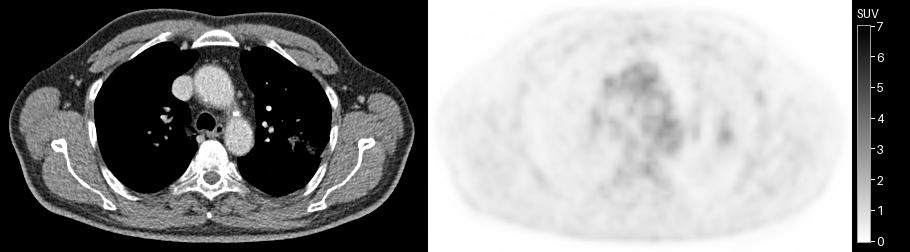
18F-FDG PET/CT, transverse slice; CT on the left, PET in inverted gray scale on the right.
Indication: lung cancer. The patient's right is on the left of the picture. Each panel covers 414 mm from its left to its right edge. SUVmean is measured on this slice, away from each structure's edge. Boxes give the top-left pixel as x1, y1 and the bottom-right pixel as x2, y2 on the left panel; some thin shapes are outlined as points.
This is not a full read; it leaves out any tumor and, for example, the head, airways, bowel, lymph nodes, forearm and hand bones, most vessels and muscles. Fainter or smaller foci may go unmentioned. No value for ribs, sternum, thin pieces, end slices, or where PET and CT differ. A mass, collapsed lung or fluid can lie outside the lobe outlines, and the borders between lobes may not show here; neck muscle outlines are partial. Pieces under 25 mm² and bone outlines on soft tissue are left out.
The slice passes through the chest.
Left lower lobe, x1=238 y1=152 x2=319 y2=194, SUVmean about 0.5. The right lower lobe is at x1=132 y1=174 x2=180 y2=191. Left upper lobe, x1=241 y1=47 x2=330 y2=157, SUVmean about 0.6. The right upper lobe is at x1=95 y1=43 x2=196 y2=186, SUVmean about 0.6. The aorta is at x1=195 y1=66 x2=233 y2=108 and x1=224 y1=118 x2=253 y2=154, SUVmean about 2.2. The left deep back muscles are at x1=215 y1=194 x2=251 y2=217, SUVmean about 0.8. The right deep back muscles are at x1=171 y1=194 x2=205 y2=217, SUVmean about 0.8. Left scapula at outline 367,138 373,139 374,143 362,152 358,168 344,183 327,194 324,208 310,210 311,204 319,202 330,188 342,182 355,168 359,156 358,142. The right scapula is at outline 58,139 63,139 66,143 69,164 74,173 110,201 113,208 105,208 101,196 83,185 71,173 64,154 52,147 52,142. Sternum at x1=193 y1=30 x2=237 y2=47. The vertebrae (parts of two levels) are at x1=200 y1=141 x2=225 y2=156 and x1=174 y1=154 x2=247 y2=197, SUVmean about 1.1. The right ribs are at x1=129 y1=37 x2=160 y2=59 and x1=91 y1=80 x2=100 y2=99 and x1=89 y1=123 x2=96 y2=146 and x1=181 y1=163 x2=193 y2=181 and outline 104,169 108,170 122,184 127,194 139,199 129,199 115,191 104,177. Left ribs: x1=273 y1=43 x2=297 y2=65 and x1=326 y1=87 x2=336 y2=108 and x1=331 y1=127 x2=336 y2=149 and x1=230 y1=166 x2=239 y2=180 and x1=305 y1=166 x2=324 y2=194.